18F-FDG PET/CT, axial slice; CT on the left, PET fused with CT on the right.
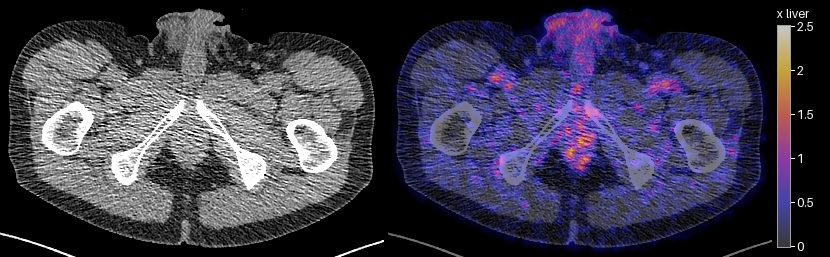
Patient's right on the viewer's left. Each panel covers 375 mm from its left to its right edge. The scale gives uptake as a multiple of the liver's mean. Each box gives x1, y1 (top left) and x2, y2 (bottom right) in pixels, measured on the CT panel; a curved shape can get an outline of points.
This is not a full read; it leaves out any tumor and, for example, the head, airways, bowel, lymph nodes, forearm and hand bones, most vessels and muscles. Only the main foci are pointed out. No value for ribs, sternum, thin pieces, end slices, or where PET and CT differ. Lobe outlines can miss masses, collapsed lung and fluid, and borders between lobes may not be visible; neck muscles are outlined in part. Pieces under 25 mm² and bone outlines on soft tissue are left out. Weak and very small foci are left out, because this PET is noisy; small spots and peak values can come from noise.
Pelvis.
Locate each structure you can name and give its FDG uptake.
Left gluteus maximus x1=202 y1=175 x2=340 y2=227: about 0.2 x liver. Right gluteus maximus, x1=36 y1=153 x2=169 y2=220, about 0.3 x liver. The left iliopsoas muscle is at x1=282 y1=93 x2=306 y2=114, about 0.2 x liver. Right iliopsoas muscle at x1=84 y1=91 x2=96 y2=103. Left ischium and pubis, outline 198,98 220,119 227,134 239,147 261,156 266,164 263,177 250,189 242,181 236,156 198,114, about 0.3 x liver. Right ischium and pubis, outline 181,101 183,109 180,115 144,150 135,180 129,184 117,180 111,169 111,156 141,144, about 0.3 x liver. Left femur x1=286 y1=118 x2=336 y2=173: about 0.1 x liver. The right femur is at x1=41 y1=102 x2=93 y2=155, about 0.1 x liver.